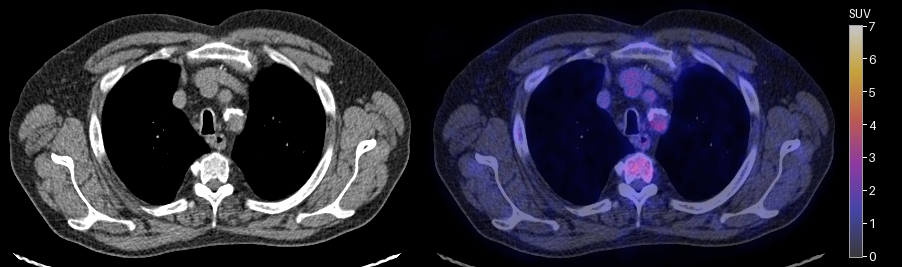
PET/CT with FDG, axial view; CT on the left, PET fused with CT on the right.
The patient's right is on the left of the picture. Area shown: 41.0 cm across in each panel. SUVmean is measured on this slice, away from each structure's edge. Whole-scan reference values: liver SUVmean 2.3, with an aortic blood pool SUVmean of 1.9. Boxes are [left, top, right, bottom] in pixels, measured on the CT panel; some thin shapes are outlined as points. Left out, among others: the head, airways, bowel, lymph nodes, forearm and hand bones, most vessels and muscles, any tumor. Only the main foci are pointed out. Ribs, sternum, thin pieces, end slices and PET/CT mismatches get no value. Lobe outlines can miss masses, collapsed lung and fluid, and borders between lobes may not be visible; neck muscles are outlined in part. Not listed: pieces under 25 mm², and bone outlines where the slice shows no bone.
The slice passes through the chest.
[{"structure": "left lower lobe", "location": "outline 242,166 287,193 279,198 263,198 249,184"}, {"structure": "left upper lobe", "location": "[232, 66, 324, 193]", "uptake": "SUVmean 0.4, well below the liver"}, {"structure": "right upper lobe", "location": "[103, 60, 208, 204]", "uptake": "SUVmean 0.4, well below the liver"}, {"structure": "left deep back muscles", "location": "[220, 199, 250, 224]", "uptake": "SUVmean 0.6"}, {"structure": "right deep back muscles", "location": "[180, 199, 210, 225]", "uptake": "SUVmean 0.6"}, {"structure": "left scapula", "location": "outline 369,139 373,139 375,144 360,155 356,175 339,201 340,207 352,211 352,214 338,217 323,212 298,220 300,214 313,213 338,197 354,174 359,143", "uptake": "SUVmean 0.8"}, {"structure": "right scapula", "location": "outline 52,154 71,158 75,183 94,209 118,221 130,221 133,226 130,228 122,222 101,219 87,228 73,227 69,221 83,218 88,209 73,184 69,169 56,163", "uptake": "SUVmean 0.7"}, {"structure": "sternum", "location": "[190, 42, 247, 64]"}, {"structure": "vertebra", "location": "[199, 154, 228, 182] and [197, 185, 231, 213]", "uptake": "SUVmean 2.4"}, {"structure": "right ribs", "location": "[143, 55, 154, 61] and [100, 68, 122, 90] and [89, 117, 104, 158] and [192, 165, 196, 175] and [142, 199, 185, 215]"}, {"structure": "left ribs", "location": "[271, 52, 299, 73] and [316, 80, 335, 114] and outline 329,149 330,158 321,179 301,201 274,213 248,205 248,200 278,203 296,194 311,178"}]